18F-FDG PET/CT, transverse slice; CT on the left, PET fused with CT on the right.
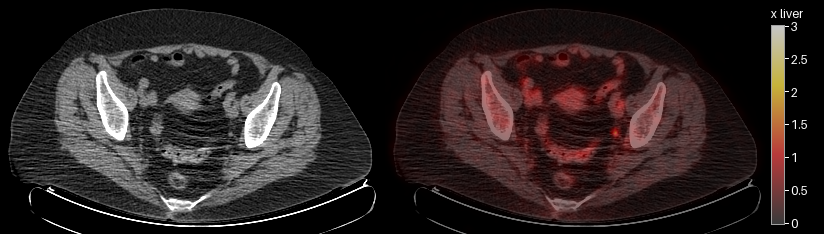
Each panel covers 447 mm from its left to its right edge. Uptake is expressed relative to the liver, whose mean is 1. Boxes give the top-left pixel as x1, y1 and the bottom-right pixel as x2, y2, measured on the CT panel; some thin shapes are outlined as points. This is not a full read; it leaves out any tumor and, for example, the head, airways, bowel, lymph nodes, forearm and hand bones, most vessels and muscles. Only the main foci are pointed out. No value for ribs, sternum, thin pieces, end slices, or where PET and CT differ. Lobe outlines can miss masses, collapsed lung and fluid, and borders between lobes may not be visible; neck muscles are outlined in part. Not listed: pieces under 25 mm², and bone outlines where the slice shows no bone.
The slice passes through the pelvis.
| Structure | Location | Uptake |
|---|---|---|
| left external iliac artery | x1=233 y1=100 x2=237 y2=106 | - |
| right external iliac artery | x1=137 y1=89 x2=143 y2=96 | - |
| left external iliac vein | x1=226 y1=106 x2=237 y2=118 | - |
| right external iliac vein | x1=140 y1=96 x2=148 y2=107 | - |
| left gluteus maximus | outline 311,143 314,147 313,158 300,170 271,181 236,200 218,200 217,196 221,191 264,162 | about 0.2 x liver |
| right gluteus maximus | outline 60,124 120,160 151,191 154,200 150,201 132,193 73,157 60,142 | about 0.2 x liver |
| left gluteus medius | x1=264 y1=83 x2=317 y2=155 | about 0.2 x liver |
| right gluteus medius | x1=57 y1=68 x2=84 y2=131 | about 0.3 x liver |
| left gluteus minimus | x1=269 y1=83 x2=293 y2=141 | about 0.2 x liver |
| right gluteus minimus | x1=79 y1=69 x2=102 y2=128 | about 0.3 x liver |
| left iliopsoas muscle | outline 272,70 275,70 276,77 265,97 251,111 244,113 239,108 238,101 253,93 | about 0.3 x liver |
| right iliopsoas muscle | outline 100,60 108,65 126,87 135,92 136,98 131,107 125,107 110,87 99,66 | about 0.3 x liver |
| left iliac bone | x1=244 y1=83 x2=280 y2=147 | about 0.5 x liver |
| right iliac bone | x1=96 y1=72 x2=127 y2=139 | about 0.6 x liver |
| sacrum | x1=160 y1=193 x2=208 y2=209 | - |